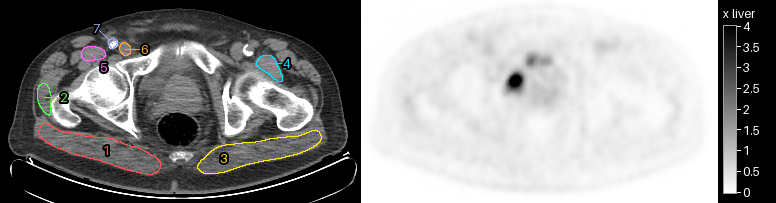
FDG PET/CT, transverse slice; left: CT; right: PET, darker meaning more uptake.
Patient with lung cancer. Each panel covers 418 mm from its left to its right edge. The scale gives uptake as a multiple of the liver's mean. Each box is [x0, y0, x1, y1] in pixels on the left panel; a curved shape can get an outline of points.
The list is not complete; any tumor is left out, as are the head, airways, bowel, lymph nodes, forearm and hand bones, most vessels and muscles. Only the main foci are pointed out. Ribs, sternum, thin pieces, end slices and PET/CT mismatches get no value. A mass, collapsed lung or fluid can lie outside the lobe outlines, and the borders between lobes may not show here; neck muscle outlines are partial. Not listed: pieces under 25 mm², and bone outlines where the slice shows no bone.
Pelvis.
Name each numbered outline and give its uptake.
1: right gluteus maximus, mean uptake 0.3 times the liver's
2: right gluteus medius, mean uptake 0.6 times the liver's
3: left gluteus maximus, mean uptake 0.3 times the liver's
4: left iliopsoas, mean uptake 0.3 times the liver's
5: right iliopsoas, mean uptake 0.5 times the liver's
6: right femoral vein
7: right femoral artery
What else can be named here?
Urinary bladder: [147, 54, 194, 95]; peak above 4 times the liver's mean, the top of the scale
Left femoral artery: [243, 45, 253, 55]
Left femoral vein: [230, 43, 242, 59]
Left acetabulum and ischium: [222, 83, 252, 135]; mean uptake 0.1 times the liver's
Left pubic bone: [194, 44, 218, 73]; mean uptake 0.4 times the liver's
Left pubic body: [181, 46, 188, 53]
Right hip bone around the acetabulum: outline 158,49 153,57 156,65 140,75 132,85 131,120 136,131 134,136 101,115 98,108 115,103 128,85 126,76 115,67 116,63 140,58; mean uptake 0.4 times the liver's
Coccyx or lowest sacrum: [172, 152, 192, 160]
Left femur: [234, 72, 312, 130]; mean uptake 0.1 times the liver's
Right femur: [51, 65, 126, 125]; mean uptake 0.2 times the liver's
On PET there is increased uptake at [145, 72, 162, 90] and [167, 57, 172, 64], in or next to the urinary bladder (brightest of these: peak above 4 times the liver's mean, the top of the scale).